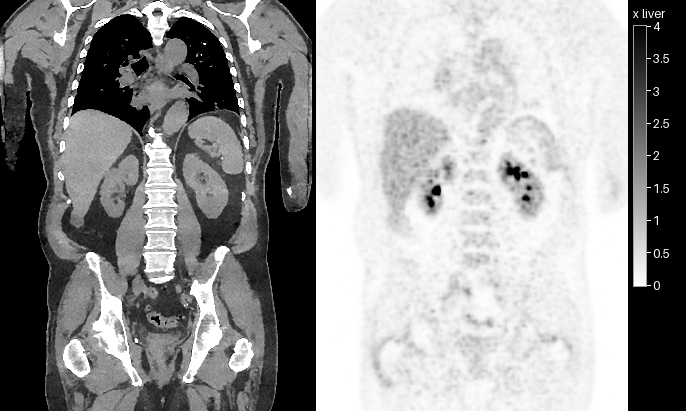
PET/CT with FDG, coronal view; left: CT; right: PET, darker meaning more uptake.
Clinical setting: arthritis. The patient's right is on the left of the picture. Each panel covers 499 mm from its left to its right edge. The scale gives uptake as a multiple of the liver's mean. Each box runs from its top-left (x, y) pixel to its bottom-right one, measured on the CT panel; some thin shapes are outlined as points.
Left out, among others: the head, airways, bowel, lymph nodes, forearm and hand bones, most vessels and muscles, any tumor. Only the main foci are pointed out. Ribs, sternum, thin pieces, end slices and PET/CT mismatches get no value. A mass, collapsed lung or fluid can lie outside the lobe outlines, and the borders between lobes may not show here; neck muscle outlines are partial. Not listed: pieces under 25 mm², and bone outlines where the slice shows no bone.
The plane lies in the back part of the trunk.
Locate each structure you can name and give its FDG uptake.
| Structure | Location | Uptake |
|---|---|---|
| left kidney | (182, 152) to (228, 218) | mean uptake 1.8 times the liver's |
| right kidney | (100, 154) to (137, 216) | mean uptake 1.4 times the liver's |
| liver | (63, 109) to (131, 216) | here 1.1 times the whole liver's mean |
| left lower lobe | (187, 77) to (238, 119) | mean uptake 0.3 times the liver's |
| right lower lobe | outline (128, 90) (131, 91) (129, 104) (138, 110) (142, 106) (146, 106) (148, 110) (148, 115) (140, 129) (141, 133) (133, 128) (128, 121) (106, 110) (91, 108) (90, 106) (84, 108) (96, 102) (115, 99) and (72, 110) to (75, 113) | mean uptake 0.2 times the liver's |
| right middle lobe | (73, 77) to (125, 109) | mean uptake 0.2 times the liver's |
| left upper lobe | (166, 16) to (234, 93) | mean uptake 0.2 times the liver's |
| right upper lobe | (79, 14) to (151, 83) | mean uptake 0.2 times the liver's |
| spleen | (188, 115) to (242, 173) | mean uptake 0.6 times the liver's |
| left atrium | (141, 85) to (164, 103) | - |
| aorta | (161, 100) to (187, 134) and (165, 39) to (186, 64) | mean uptake 0.8 times the liver's |
| right iliac vein | (132, 276) to (140, 295) | - |
| pulmonary artery | (122, 72) to (135, 83) and (182, 65) to (196, 80) | mean uptake 0.8 times the liver's |
| left deep back muscles | (165, 0) to (178, 4) | - |
| right deep back muscles | (140, 0) to (148, 1) | - |
| left gluteus maximus | (237, 391) to (248, 410) and (256, 311) to (260, 341) | mean uptake 0.3 times the liver's |
| right gluteus maximus | (72, 397) to (79, 410) | - |
| left gluteus medius | (219, 255) to (256, 335) | mean uptake 0.2 times the liver's |
| right gluteus medius | (61, 262) to (92, 340) | mean uptake 0.2 times the liver's |
| left gluteus minimus | (216, 297) to (232, 333) | mean uptake 0.3 times the liver's |
| right gluteus minimus | outline (94, 285) (97, 287) (100, 297) (99, 313) (88, 333) (77, 338) (76, 335) (88, 318) (92, 305) | mean uptake 0.3 times the liver's |
| left psoas | outline (175, 180) (177, 180) (182, 189) (184, 198) (189, 204) (198, 227) (199, 246) (196, 252) (196, 263) (199, 264) (204, 259) (209, 259) (212, 262) (212, 266) (203, 280) (200, 280) (194, 269) (188, 269) (183, 261) (178, 238) (179, 226) (176, 220) (179, 202) (175, 199) (175, 192) (178, 186) | mean uptake 0.2 times the liver's |
| right iliopsoas | (99, 180) to (145, 296) | mean uptake 0.2 times the liver's |
| left ilium, acetabulum and ischium | outline (221, 245) (228, 247) (228, 251) (225, 252) (211, 284) (212, 300) (221, 335) (218, 341) (207, 350) (195, 370) (192, 380) (184, 381) (182, 376) (190, 364) (196, 325) (200, 315) (200, 307) (194, 295) (194, 286) (196, 282) (199, 284) (206, 282) (213, 273) (216, 264) (215, 251) | mean uptake 0.4 times the liver's |
| right ilium, acetabulum and ischium | outline (89, 251) (94, 252) (97, 256) (97, 263) (104, 285) (120, 300) (120, 319) (125, 330) (128, 356) (132, 368) (139, 376) (140, 384) (133, 384) (123, 362) (117, 356) (107, 353) (105, 349) (108, 345) (108, 337) (99, 334) (93, 328) (93, 322) (99, 318) (101, 311) (101, 290) (98, 279) (85, 258) (86, 252) | mean uptake 0.3 times the liver's |
| sacrum | (149, 275) to (172, 281) | - |
| left femur | (229, 339) to (252, 371) | mean uptake 0.2 times the liver's |
| right femur | (63, 339) to (89, 376) and (93, 331) to (111, 349) | mean uptake 0.2 times the liver's |
| left humerus | (288, 189) to (290, 193) | - |
| left scapula | outline (246, 0) (259, 0) (247, 16) (249, 35) (252, 39) (257, 39) (260, 42) (258, 48) (252, 51) (248, 43) (248, 29) (243, 20) (233, 14) (221, 11) (239, 14) (243, 11) | mean uptake 0.3 times the liver's |
| right scapula | outline (61, 0) (69, 0) (71, 5) (76, 5) (76, 8) (67, 17) (62, 45) (55, 41) (53, 36) (55, 31) (60, 31) (65, 26) (66, 9) | mean uptake 0.3 times the liver's |
| vertebrae (parts of 10 levels) | (143, 0) to (168, 9) and (143, 5) to (178, 26) and (149, 29) to (164, 40) and (149, 132) to (153, 134) and (151, 132) to (164, 146) and (146, 149) to (170, 164) and (145, 167) to (174, 184) and (143, 189) to (176, 205) and (145, 209) to (176, 226) and (144, 230) to (174, 248) and (143, 251) to (174, 270) | mean uptake 0.6 times the liver's |
| right ribs | (129, 7) to (141, 16) and (94, 19) to (109, 26) and (84, 36) to (91, 43) and (80, 49) to (85, 56) and (77, 62) to (82, 73) and (72, 80) to (76, 89) and (68, 96) to (73, 106) and (63, 117) to (67, 129) and (60, 141) to (64, 151) and (58, 172) to (62, 179) | - |
| left ribs | outline (179, 10) (184, 10) (191, 14) (203, 17) (213, 26) (213, 28) (210, 28) (208, 25) (202, 23) (193, 16) (192, 18) (190, 16) (175, 16) (175, 12) and (219, 37) to (226, 46) and (226, 54) to (231, 61) and (230, 67) to (235, 75) and (235, 84) to (239, 91) and (238, 99) to (243, 106) and (241, 115) to (245, 126) and (244, 136) to (248, 149) and (247, 162) to (250, 173) and (242, 192) to (245, 200) | - |
On PET there is increased uptake at (187, 161) to (213, 180), (205, 194) to (213, 203) and (210, 185) to (215, 190), in or next to the left kidney (highest among them: peak over 4 x liver, where the scale ends). Increased uptake in or close to the right kidney lies at (108, 185) to (123, 210) and (128, 165) to (133, 174); highest among them: peak over 4 x liver, where the scale ends.